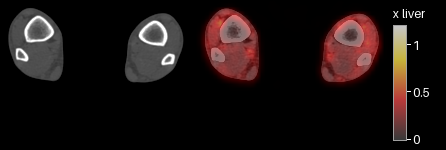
18F-FDG PET/CT, axial view (bone window); left: CT; right: fused PET/CT.
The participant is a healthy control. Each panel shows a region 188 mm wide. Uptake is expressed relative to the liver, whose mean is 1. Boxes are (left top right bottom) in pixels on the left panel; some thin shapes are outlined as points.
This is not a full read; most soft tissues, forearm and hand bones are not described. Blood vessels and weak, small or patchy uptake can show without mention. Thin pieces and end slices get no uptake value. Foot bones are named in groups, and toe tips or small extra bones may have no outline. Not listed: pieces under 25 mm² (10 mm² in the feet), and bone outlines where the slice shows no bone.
The slice passes through the lower legs.
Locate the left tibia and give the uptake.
At (138 20 167 46); mean uptake 0.1 times the liver's.
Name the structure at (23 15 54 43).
Right tibia, mean uptake 0.1 times the liver's.
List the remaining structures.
Right fibula: (15 47 28 61)
Left fibula: (161 53 175 65)